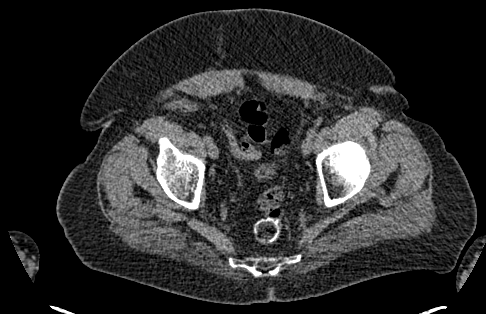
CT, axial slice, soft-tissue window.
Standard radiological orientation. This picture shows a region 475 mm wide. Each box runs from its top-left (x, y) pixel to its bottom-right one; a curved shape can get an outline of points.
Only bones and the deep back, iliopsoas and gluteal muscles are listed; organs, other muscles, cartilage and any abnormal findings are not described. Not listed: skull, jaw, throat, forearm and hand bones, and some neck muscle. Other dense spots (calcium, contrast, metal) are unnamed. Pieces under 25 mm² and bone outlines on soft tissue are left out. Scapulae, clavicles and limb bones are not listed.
The slice passes through the pelvis.
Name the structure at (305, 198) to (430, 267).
Left gluteus maximus.
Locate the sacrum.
At (229, 255) to (300, 275).
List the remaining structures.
Left gluteus medius: (379, 144) to (423, 206)
Left gluteus minimus: (362, 139) to (395, 197)
Right gluteus minimus: (130, 148) to (169, 201)
Right gluteus medius: (100, 154) to (149, 217) and (164, 213) to (173, 220)
Right gluteus maximus: (113, 214) to (227, 274)
Left hip bone: (317, 141) to (370, 206)
Right iliopsoas: (145, 121) to (204, 157)
Right hip bone: (157, 138) to (204, 209)
Left iliopsoas: (316, 111) to (375, 146)